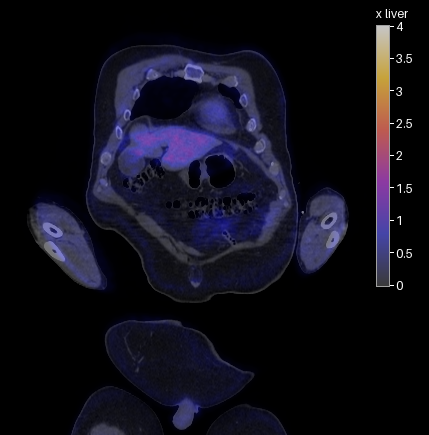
18F-FDG PET/CT, coronal reformat; PET fused with CT.
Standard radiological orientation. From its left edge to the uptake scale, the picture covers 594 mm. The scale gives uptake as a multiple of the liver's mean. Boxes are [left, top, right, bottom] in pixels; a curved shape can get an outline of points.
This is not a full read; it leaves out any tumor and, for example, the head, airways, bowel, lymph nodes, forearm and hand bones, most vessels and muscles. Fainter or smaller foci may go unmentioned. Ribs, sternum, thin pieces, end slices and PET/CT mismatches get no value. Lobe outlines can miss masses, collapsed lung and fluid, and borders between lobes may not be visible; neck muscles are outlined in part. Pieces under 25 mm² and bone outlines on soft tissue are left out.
The plane lies in the front part of the trunk.
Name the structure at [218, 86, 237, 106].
Upper lobe of the left lung.
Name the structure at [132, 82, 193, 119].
Middle lobe of the right lung, about 0.1 x liver.
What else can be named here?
Stomach with its contents: [182, 154, 234, 189]; about 0.1 x liver
Liver: [123, 126, 220, 172]; here 0.9 times the whole liver's mean
Right ribs: [134, 89, 138, 97] and [124, 110, 130, 119] and [116, 126, 121, 138]
Right ventricle: [203, 100, 233, 132]; about 0.8 x liver
Gallbladder: [119, 152, 143, 176]; about 0.4 x liver
Upper lobe of the right lung: [157, 79, 194, 90]
Left ribs: [250, 119, 255, 131] and [259, 141, 264, 151]
Sternum: [184, 63, 202, 81]